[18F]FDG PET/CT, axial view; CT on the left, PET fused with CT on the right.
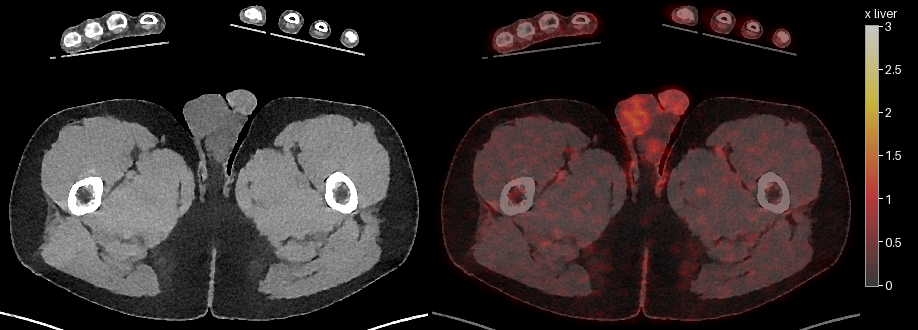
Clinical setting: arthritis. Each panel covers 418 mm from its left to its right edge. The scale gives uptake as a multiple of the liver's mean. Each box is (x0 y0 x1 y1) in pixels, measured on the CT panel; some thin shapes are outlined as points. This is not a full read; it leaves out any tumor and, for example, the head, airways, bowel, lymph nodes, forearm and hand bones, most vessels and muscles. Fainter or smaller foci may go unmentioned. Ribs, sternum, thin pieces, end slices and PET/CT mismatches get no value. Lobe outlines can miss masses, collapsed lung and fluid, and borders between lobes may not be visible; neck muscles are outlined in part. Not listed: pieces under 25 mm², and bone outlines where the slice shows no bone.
Level of the upper thighs, below the pelvic bones.
[{"structure": "left gluteus maximus", "location": "(268 224 374 295)", "uptake": "about 0.2 x liver"}, {"structure": "right gluteus maximus", "location": "(49 221 154 292)", "uptake": "about 0.2 x liver"}, {"structure": "left femur", "location": "(325 171 358 213)", "uptake": "about 0.2 x liver"}, {"structure": "right femur", "location": "(67 175 103 214)", "uptake": "about 0.3 x liver"}]